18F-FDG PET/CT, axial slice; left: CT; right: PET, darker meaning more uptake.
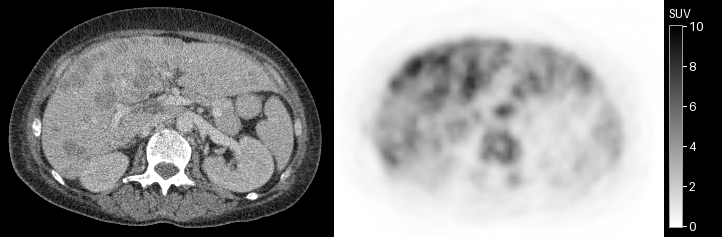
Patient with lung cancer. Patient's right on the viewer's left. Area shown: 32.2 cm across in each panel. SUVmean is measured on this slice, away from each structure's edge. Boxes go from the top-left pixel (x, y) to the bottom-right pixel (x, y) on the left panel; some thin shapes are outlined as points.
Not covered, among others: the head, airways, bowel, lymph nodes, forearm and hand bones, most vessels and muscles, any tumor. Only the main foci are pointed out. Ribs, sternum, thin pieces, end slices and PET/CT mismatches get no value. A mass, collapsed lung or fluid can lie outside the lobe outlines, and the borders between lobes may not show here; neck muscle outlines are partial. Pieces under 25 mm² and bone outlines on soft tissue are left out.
The slice passes through the abdomen.
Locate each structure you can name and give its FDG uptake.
Left kidney, (202, 136) to (273, 192), SUVmean about 1.8. The right kidney is at (80, 153) to (127, 191), SUVmean about 2.1. Liver, outline (140, 36) (216, 44) (243, 53) (261, 68) (267, 79) (266, 86) (223, 97) (196, 97) (187, 85) (193, 83) (200, 92) (208, 90) (207, 79) (200, 71) (195, 70) (183, 84) (177, 83) (182, 75) (178, 69) (167, 72) (161, 89) (151, 92) (143, 100) (129, 106) (113, 104) (113, 120) (116, 122) (129, 115) (133, 111) (131, 107) (149, 115) (139, 131) (127, 143) (91, 158) (78, 177) (73, 180) (63, 177) (51, 166) (42, 149) (43, 112) (54, 90) (65, 94) (76, 86) (80, 87) (88, 75) (98, 80) (97, 86) (83, 99) (90, 103) (92, 111) (102, 111) (108, 106) (117, 94) (120, 80) (126, 101) (129, 104) (136, 101) (156, 81) (158, 72) (173, 61) (169, 56) (176, 49) (175, 45) (166, 42) (160, 52) (165, 57) (155, 60) (151, 68) (146, 62) (147, 45) (141, 40) (117, 43) (90, 52) (105, 42) and (119, 52) to (128, 69), SUVmean about 3.2. Pancreas, (204, 98) to (239, 132), SUVmean about 1.6. Spleen, (256, 96) to (292, 169), SUVmean about 2.7. The stomach is at (236, 95) to (260, 118), SUVmean about 2.0. Aorta (176, 115) to (193, 132): SUVmean about 1.6. Inferior vena cava at (139, 113) to (164, 132). Portal and splenic vein: (160, 95) to (189, 106) and (114, 104) to (132, 121) and (211, 107) to (221, 118). Left deep back muscles (168, 189) to (226, 218): SUVmean about 0.7. The right deep back muscles are at (100, 187) to (159, 217), SUVmean about 0.8. Left psoas at (191, 152) to (199, 175). Right psoas at (134, 150) to (141, 169). Vertebra: (123, 130) to (193, 194). The right ribs are at (33, 121) to (39, 135) and (53, 172) to (62, 183). Left rib at (247, 193) to (256, 198).
There is a focus of increased uptake in the spine (peak SUV 6.2 in this picture), at (151, 134) to (181, 161).
There is also increased uptake at (56, 46) to (155, 109), (194, 72) to (205, 90), (162, 105) to (177, 116), (245, 69) to (255, 82), (72, 132) to (80, 146) and (163, 44) to (174, 54) (brightest of these: peak SUV 8.5 in this picture).